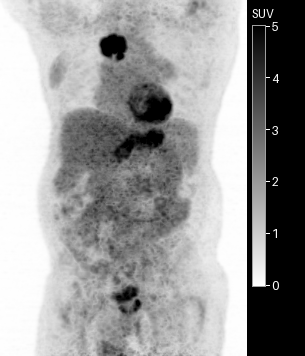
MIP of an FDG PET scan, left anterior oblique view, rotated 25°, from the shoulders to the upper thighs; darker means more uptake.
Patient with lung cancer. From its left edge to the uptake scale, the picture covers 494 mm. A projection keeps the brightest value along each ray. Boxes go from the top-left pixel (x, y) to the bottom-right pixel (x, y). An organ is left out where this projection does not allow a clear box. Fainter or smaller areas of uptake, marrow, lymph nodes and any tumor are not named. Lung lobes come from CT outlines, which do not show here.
Heart (91, 68) to (173, 129): peak over SUV 5, where the scale ends. Liver (53, 109) to (147, 198): projected value about SUV 3.0. Spleen, (154, 118) to (199, 177), projected value about SUV 2.2. Stomach (87, 122) to (167, 176): peak over SUV 5, where the scale ends. Left kidney (149, 133) to (186, 198): peak SUV 4.2 in this picture. The urinary bladder is at (103, 284) to (142, 311), peak over SUV 5, where the scale ends.
An area of increased uptake lies in the chest, right of the midline, covering (98, 32) to (128, 59); peak over SUV 5, where the scale ends.
Further increased uptake at (119, 305) to (127, 313) (peak SUV 4.8 in this picture) lies outside the named organs, though on this projection it may overlap them.